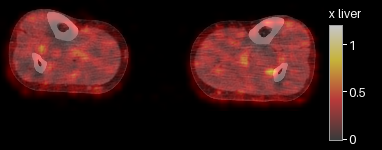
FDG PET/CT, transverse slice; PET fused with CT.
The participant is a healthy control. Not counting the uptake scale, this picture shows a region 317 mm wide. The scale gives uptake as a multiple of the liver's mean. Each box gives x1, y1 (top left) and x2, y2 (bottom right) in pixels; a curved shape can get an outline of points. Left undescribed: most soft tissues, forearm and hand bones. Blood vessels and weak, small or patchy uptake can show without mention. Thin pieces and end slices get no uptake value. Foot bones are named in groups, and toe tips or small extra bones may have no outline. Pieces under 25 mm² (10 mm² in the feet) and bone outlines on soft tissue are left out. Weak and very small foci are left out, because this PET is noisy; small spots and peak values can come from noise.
Lower legs.
| Structure | Location | Uptake |
|---|---|---|
| left fibula | x1=273 y1=63 x2=287 y2=81 | - |
| right fibula | x1=32 y1=53 x2=46 y2=72 | - |
| left tibia | x1=249 y1=17 x2=283 y2=44 | mean uptake 0.2 times the liver's |
| right tibia | x1=47 y1=12 x2=77 y2=41 | mean uptake 0.2 times the liver's |